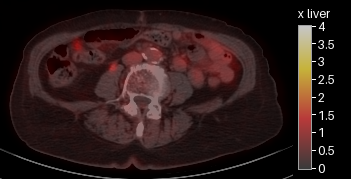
FDG PET/CT, axial slice; fused image.
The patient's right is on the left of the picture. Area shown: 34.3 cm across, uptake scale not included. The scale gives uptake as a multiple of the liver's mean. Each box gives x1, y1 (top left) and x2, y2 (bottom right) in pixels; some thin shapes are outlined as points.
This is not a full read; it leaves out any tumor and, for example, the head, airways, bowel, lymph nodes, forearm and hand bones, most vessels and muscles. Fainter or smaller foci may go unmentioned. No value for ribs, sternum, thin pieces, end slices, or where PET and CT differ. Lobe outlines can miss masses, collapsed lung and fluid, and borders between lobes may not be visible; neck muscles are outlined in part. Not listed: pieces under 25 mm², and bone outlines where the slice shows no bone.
Abdomen.
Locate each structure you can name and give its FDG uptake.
Outlined structures:
- Aorta: x1=144 y1=48 x2=161 y2=62
- IVC: x1=123 y1=52 x2=141 y2=63
- Left paraspinal muscles: x1=145 y1=114 x2=189 y2=146; about 0.3 x liver
- Right paraspinal muscles: x1=86 y1=110 x2=133 y2=142; about 0.3 x liver
- Left psoas muscle: x1=171 y1=73 x2=190 y2=102; about 0.2 x liver
- Right psoas muscle: x1=97 y1=66 x2=120 y2=98; about 0.3 x liver
- Vertebrae (parts of two levels): x1=107 y1=64 x2=165 y2=118 and x1=128 y1=107 x2=136 y2=115 and x1=147 y1=110 x2=155 y2=118 and x1=137 y1=123 x2=142 y2=135; about 0.5 x liver